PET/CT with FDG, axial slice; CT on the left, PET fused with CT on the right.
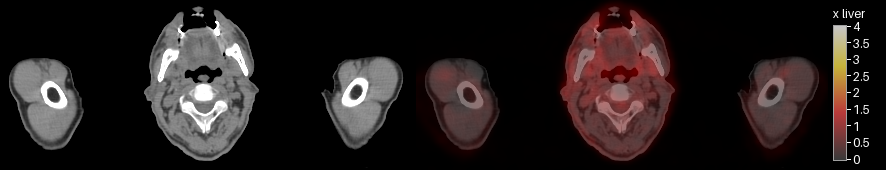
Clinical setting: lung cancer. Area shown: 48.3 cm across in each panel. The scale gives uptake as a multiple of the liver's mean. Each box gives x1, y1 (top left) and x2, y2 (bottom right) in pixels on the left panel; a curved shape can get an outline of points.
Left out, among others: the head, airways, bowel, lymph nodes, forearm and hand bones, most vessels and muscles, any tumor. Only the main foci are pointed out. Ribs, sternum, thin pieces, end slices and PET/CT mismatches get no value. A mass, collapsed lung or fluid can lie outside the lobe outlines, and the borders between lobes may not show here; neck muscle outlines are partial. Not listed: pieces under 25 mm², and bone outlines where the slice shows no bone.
Level of the upper cervical spine.
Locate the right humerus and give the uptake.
At x1=41 y1=80 x2=66 y2=107; mean uptake 0.3 times the liver's.
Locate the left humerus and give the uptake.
At x1=343 y1=77 x2=368 y2=105; mean uptake 0.2 times the liver's.
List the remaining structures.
Cervical vertebra: x1=196 y1=84 x2=210 y2=100 and outline 180,97 183,103 191,103 203,114 210,112 216,102 223,102 226,108 210,123 208,131 203,132 192,116 182,110